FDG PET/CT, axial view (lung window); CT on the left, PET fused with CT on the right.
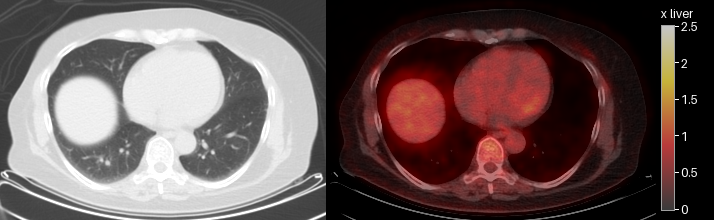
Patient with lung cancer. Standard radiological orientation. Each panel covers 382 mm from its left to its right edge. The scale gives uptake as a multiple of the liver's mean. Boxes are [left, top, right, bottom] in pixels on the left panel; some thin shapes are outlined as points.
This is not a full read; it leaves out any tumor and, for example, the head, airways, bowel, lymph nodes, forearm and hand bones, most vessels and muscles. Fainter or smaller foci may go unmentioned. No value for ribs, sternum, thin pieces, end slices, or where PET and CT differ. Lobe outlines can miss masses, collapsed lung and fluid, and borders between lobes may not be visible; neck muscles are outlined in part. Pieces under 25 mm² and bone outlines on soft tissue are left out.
Lower chest and upper abdomen.
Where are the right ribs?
At [58, 43, 73, 57] and [41, 70, 48, 89] and [45, 113, 51, 133] and outline 63,160 87,180 108,188 97,189 85,184 70,171.
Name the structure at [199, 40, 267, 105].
Left upper lobe, mean uptake 0.1 times the liver's.
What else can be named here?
Right middle lobe: [47, 39, 154, 101]; mean uptake 0.3 times the liver's
Aorta: [174, 131, 195, 153]; mean uptake 0.7 times the liver's
Right deep back muscles: [125, 179, 156, 195]; mean uptake 0.4 times the liver's
Vertebrae (parts of two levels): [134, 138, 184, 184] and [158, 183, 162, 192]; mean uptake 1.0 times the liver's
Left lower lobe: [179, 95, 267, 180]; mean uptake 0.2 times the liver's
Right atrium: [122, 73, 162, 122]; mean uptake 0.7 times the liver's
Left ventricle: [167, 58, 213, 118]; mean uptake 0.8 times the liver's
Myocardium: outline 196,52 208,54 215,60 220,71 221,84 213,109 202,119 190,122 188,119 201,111 211,98 214,88 211,64 201,57 192,59 185,66 179,83 166,102 163,93 179,64
Right lower lobe: outline 56,92 54,118 62,133 74,143 93,144 107,138 117,123 117,101 122,101 129,120 154,131 145,144 139,164 130,174 116,182 99,183 80,173 67,160 56,142 47,103 49,95; mean uptake 0.4 times the liver's
Sternum: [151, 33, 167, 43]
Left ribs: [254, 61, 266, 76] and [268, 88, 274, 106] and [261, 121, 269, 142] and outline 247,164 246,169 236,179 226,185 215,188 196,183 218,183 228,179
Left atrium: [159, 104, 186, 126]; mean uptake 0.5 times the liver's
Left deep back muscles: [164, 180, 194, 194]
Right ventricle: [138, 49, 191, 95]; mean uptake 0.7 times the liver's
Liver: [56, 79, 114, 142]; here 0.9 times the whole liver's mean